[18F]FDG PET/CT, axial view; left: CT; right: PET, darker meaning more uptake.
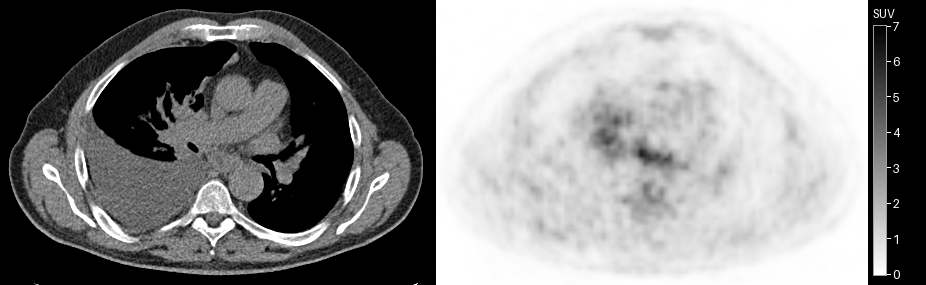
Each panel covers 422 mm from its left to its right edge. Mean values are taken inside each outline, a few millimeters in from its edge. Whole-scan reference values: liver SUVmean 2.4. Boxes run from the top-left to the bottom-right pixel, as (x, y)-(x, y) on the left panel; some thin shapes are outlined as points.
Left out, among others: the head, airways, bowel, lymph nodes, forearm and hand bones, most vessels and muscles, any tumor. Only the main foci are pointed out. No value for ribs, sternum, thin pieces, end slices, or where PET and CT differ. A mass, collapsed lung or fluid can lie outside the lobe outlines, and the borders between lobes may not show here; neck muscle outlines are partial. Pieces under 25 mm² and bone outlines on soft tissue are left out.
Chest.
| Structure | Location | Uptake |
|---|---|---|
| left upper lobe | (250, 43)-(352, 181) | SUVmean about 0.6, well below the liver |
| aorta | (228, 167)-(263, 201) and (216, 77)-(250, 109) | SUVmean about 1.6, below the liver |
| pulmonary artery | outline (264, 80) (281, 85) (286, 98) (277, 115) (263, 127) (238, 141) (209, 146) (194, 141) (187, 133) (184, 136) (184, 127) (189, 130) (201, 123) (217, 122) (241, 113) (253, 98) (256, 87) and (282, 171)-(289, 181) | SUVmean about 1.5, below the liver |
| left deep back muscles | (219, 233)-(261, 256) | SUVmean about 1.0 |
| right deep back muscles | (167, 230)-(207, 255) | SUVmean about 1.1 |
| left scapula | outline (385, 173) (388, 174) (386, 181) (370, 194) (359, 215) (341, 232) (337, 232) (338, 227) (351, 219) (363, 206) (371, 183) | - |
| right scapula | outline (45, 164) (56, 169) (62, 186) (77, 209) (91, 219) (94, 225) (73, 211) (65, 192) (44, 174) | - |
| sternum | (204, 25)-(239, 40) | - |
| vertebrae (parts of two levels) | (194, 180)-(233, 213) and (196, 217)-(204, 224) and (222, 219)-(232, 224) and (193, 222)-(233, 244) | SUVmean about 2.7 |
| right ribs | outline (119, 65) (121, 66) (98, 94) (92, 106) (87, 110) (85, 109) (97, 83) and (76, 150)-(87, 189) and outline (93, 207) (103, 211) (128, 237) (135, 239) (124, 241) (110, 235) (97, 221) and (164, 208)-(195, 231) | - |
| left ribs | (310, 59)-(341, 90) and (350, 117)-(360, 147) and (344, 168)-(358, 204) and outline (235, 209) (252, 222) (276, 233) (304, 233) (319, 225) (324, 225) (324, 229) (307, 243) (282, 243) (260, 237) (236, 222) (232, 216) | - |
There is a focus of increased uptake in the chest, near the midline, next to the pulmonary artery (peak SUV 6.2 in this picture), at (195, 145)-(237, 167). A focus of increased uptake lies in the chest, right of the midline, at (158, 112)-(186, 157); peak SUV 5.1 in this picture. A focus of increased uptake lies in the chest, right of the midline, next to the pulmonary artery, at (191, 113)-(193, 122); peak SUV 3.5 in this picture. A focus of increased uptake lies in the chest, right of the midline, at (159, 116)-(166, 119); peak SUV 3.4 in this picture.